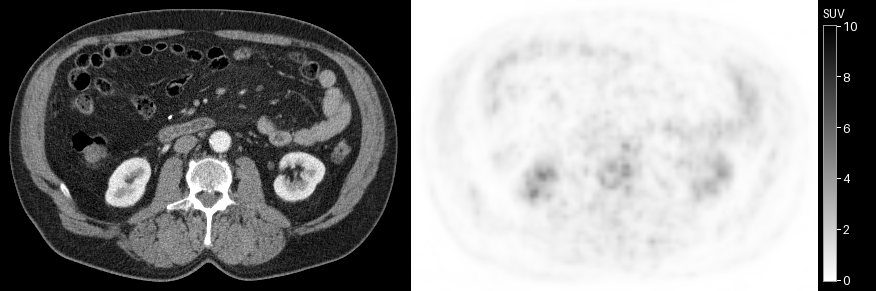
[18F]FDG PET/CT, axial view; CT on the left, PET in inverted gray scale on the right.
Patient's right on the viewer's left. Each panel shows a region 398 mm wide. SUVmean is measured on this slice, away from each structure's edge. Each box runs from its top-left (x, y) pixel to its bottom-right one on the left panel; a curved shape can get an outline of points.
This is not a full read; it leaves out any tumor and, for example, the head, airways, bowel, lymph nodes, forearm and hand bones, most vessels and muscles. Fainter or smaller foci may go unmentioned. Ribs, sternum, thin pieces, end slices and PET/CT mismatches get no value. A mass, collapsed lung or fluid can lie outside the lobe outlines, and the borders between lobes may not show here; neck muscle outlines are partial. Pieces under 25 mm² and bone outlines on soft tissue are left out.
Abdomen.
On this slice:
Left kidney: (274, 152) to (324, 200); SUVmean 2.2
Right kidney: (105, 158) to (150, 206); SUVmean 2.5
Aorta: (209, 130) to (230, 151); SUVmean 1.5
Inferior vena cava: (174, 135) to (196, 152); SUVmean 1.2
Left deep back muscles: (214, 212) to (281, 262); SUVmean 0.7
Right deep back muscles: (132, 212) to (204, 263); SUVmean 0.7
Left psoas: (237, 158) to (262, 201); SUVmean 0.8
Right psoas: (156, 159) to (181, 201); SUVmean 0.9
Vertebra: outline (205, 158) (227, 162) (231, 181) (225, 195) (233, 202) (211, 213) (208, 245) (205, 245) (208, 231) (206, 213) (202, 209) (193, 205) (168, 208) (169, 204) (191, 194) (186, 181) (189, 164); SUVmean 2.3
Right rib: (62, 187) to (68, 195)
Increased uptake in or close to the right kidney lies at (120, 190) to (125, 196) and (127, 172) to (135, 179); highest among them: peak SUV 4.8 in this picture.